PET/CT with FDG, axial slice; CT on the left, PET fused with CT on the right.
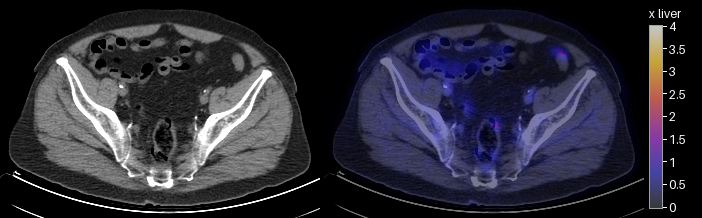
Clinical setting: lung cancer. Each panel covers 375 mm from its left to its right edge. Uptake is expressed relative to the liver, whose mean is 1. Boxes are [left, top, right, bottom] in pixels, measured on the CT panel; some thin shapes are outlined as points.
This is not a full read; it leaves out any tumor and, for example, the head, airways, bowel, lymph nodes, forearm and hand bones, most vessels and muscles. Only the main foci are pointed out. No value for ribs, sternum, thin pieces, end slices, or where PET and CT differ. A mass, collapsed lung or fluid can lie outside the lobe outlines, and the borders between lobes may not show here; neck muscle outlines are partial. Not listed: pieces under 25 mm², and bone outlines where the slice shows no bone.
Pelvic level.
The left iliac artery is at [204, 88, 209, 93]. The right iliac artery is at [119, 83, 123, 87]. Left iliac vein at [199, 94, 207, 104]. The right iliac vein is at [118, 88, 126, 95]. Left gluteus maximus [192, 149, 278, 188]: mean uptake 0.2 times the liver's. The right gluteus maximus is at [40, 135, 127, 185], mean uptake 0.3 times the liver's. Left gluteus medius outline 278,91 286,99 289,114 288,126 282,138 262,147 221,154 220,150 224,146 270,113 272,100: mean uptake 0.3 times the liver's. Right gluteus medius outline 46,78 52,80 55,99 65,114 96,143 77,136 55,135 39,126 36,118 37,94 40,84: mean uptake 0.3 times the liver's. Left gluteus minimus outline 268,81 275,85 277,91 263,116 252,126 231,134 231,130 251,112 261,88: mean uptake 0.3 times the liver's. Right gluteus minimus outline 57,69 64,77 72,101 89,120 92,129 76,121 61,101 53,77: mean uptake 0.4 times the liver's. The left iliopsoas is at [208, 72, 258, 112], mean uptake 0.3 times the liver's. The right iliopsoas is at [73, 63, 116, 107], mean uptake 0.4 times the liver's. The left ilium is at outline 264,70 269,71 270,75 256,94 249,113 209,151 200,164 197,159 198,135 208,118 236,105, mean uptake 0.4 times the liver's. Right ilium outline 60,58 66,59 85,93 115,114 125,138 123,150 117,153 118,158 91,120 76,105 67,74 57,62: mean uptake 0.5 times the liver's. Sacrum, [147, 168, 172, 187] and [122, 151, 144, 176] and [179, 159, 196, 180], mean uptake 0.3 times the liver's.